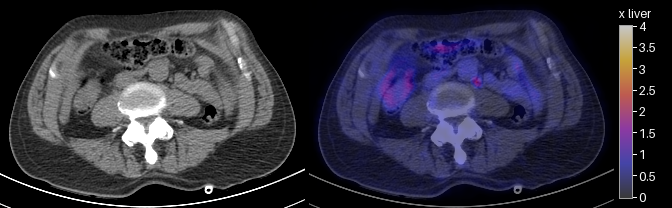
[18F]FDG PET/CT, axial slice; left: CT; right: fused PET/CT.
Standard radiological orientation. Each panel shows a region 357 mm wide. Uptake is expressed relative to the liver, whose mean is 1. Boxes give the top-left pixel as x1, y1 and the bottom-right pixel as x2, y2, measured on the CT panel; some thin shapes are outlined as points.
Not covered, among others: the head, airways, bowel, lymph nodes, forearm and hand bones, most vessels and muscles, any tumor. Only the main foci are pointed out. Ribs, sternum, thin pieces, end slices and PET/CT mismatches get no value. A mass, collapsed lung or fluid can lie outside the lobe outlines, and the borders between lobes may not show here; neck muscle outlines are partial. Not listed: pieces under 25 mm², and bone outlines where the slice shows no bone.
Abdominal level.
Structures:
Aorta: x1=148 y1=62 x2=168 y2=80; about 0.8 x liver
IVC: x1=116 y1=72 x2=133 y2=87
Left paraspinal muscles: x1=157 y1=131 x2=208 y2=171; about 0.3 x liver
Right paraspinal muscles: x1=93 y1=142 x2=143 y2=176; about 0.3 x liver
Left psoas muscle: x1=167 y1=89 x2=197 y2=116; about 0.2 x liver
Right psoas muscle: x1=92 y1=94 x2=120 y2=126; about 0.3 x liver
Vertebrae (parts of two levels): outline 137,110 156,110 156,112 136,116 133,120 141,127 135,128 125,141 122,138 126,132 114,130 118,126 129,125 132,121 130,113 and x1=150 y1=118 x2=173 y2=133 and x1=132 y1=125 x2=164 y2=143